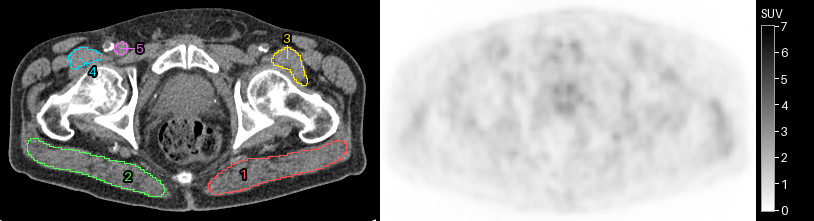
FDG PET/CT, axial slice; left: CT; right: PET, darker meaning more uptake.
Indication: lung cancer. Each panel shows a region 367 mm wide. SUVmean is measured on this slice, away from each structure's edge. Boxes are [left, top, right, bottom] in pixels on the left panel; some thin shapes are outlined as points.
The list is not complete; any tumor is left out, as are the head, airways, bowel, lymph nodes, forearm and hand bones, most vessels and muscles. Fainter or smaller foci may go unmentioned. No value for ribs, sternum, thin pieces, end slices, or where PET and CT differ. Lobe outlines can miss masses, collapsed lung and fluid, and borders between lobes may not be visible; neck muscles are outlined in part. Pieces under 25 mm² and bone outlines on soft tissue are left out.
The slice passes through the pelvis.
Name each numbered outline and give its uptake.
1: left gluteus maximus, SUVmean about 0.9
2: right gluteus maximus, SUVmean about 0.8
3: left iliopsoas, SUVmean about 0.9
4: right iliopsoas, SUVmean about 0.8
5: right femoral vein
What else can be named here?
Left femoral artery: [259, 43, 269, 51]
Right femoral artery: [102, 41, 113, 51]
Left femoral vein: [248, 44, 258, 55]
Left hip bone around the acetabulum: [233, 81, 272, 148]; SUVmean about 1.4
Left pubic bone: [188, 44, 218, 71]; SUVmean about 1.6
Right hip bone around the acetabulum: outline 130,67 135,69 136,84 132,115 135,146 123,135 96,122 97,116 112,112 127,102 133,91 127,71; SUVmean about 1.1
Right pubic bone: [153, 44, 184, 72]; SUVmean about 1.8
Coccyx or lowest sacrum: [176, 172, 192, 182]
Left femur: [247, 69, 338, 142]; SUVmean about 0.9
Right femur: [37, 66, 126, 139]; SUVmean about 0.8